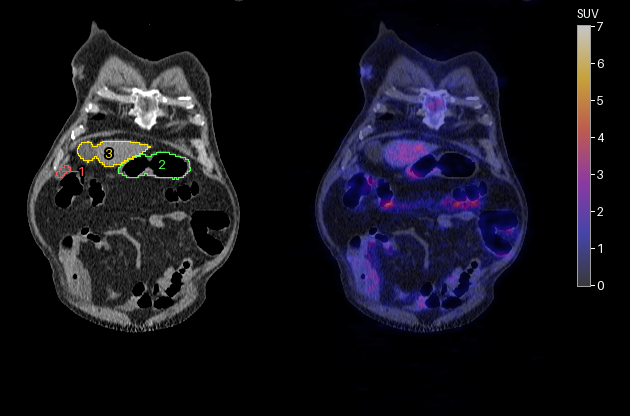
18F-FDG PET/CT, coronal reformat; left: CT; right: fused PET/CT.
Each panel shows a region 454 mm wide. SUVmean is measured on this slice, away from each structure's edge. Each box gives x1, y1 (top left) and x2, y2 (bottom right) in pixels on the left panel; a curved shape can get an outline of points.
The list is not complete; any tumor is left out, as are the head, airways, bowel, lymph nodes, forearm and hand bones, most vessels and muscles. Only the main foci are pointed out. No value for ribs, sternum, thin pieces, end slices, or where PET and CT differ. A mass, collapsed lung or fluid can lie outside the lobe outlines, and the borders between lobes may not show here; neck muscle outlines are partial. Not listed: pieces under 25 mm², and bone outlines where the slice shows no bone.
The plane lies in the front part of the trunk.
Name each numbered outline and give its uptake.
1: gallbladder, SUVmean 1.1
2: stomach, SUVmean 0.7
3: liver, SUVmean 1.8
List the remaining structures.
Right middle lobe: x1=96 y1=116 x2=100 y2=117
Sternum: x1=134 y1=88 x2=159 y2=128